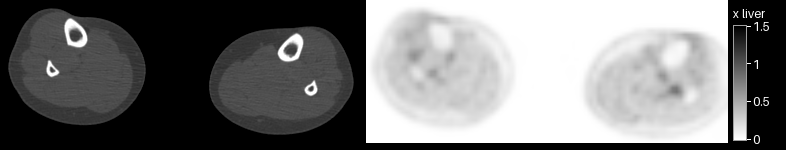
18F-FDG PET/CT, axial view (bone window); CT on the left, PET in inverted gray scale on the right.
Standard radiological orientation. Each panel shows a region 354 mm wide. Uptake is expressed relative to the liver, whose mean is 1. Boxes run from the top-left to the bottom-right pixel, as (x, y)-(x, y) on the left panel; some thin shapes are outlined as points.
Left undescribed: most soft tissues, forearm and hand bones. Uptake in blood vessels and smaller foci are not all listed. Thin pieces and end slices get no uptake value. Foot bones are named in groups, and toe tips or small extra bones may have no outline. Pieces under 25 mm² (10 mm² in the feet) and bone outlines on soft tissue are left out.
The slice passes through the lower legs.
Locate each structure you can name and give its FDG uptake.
Left fibula: (304, 80)-(317, 96). The right fibula is at (46, 60)-(58, 77). The left tibia is at (277, 32)-(303, 63), mean uptake 0.3 times the liver's. Right tibia, (63, 17)-(87, 48), mean uptake 0.1 times the liver's.